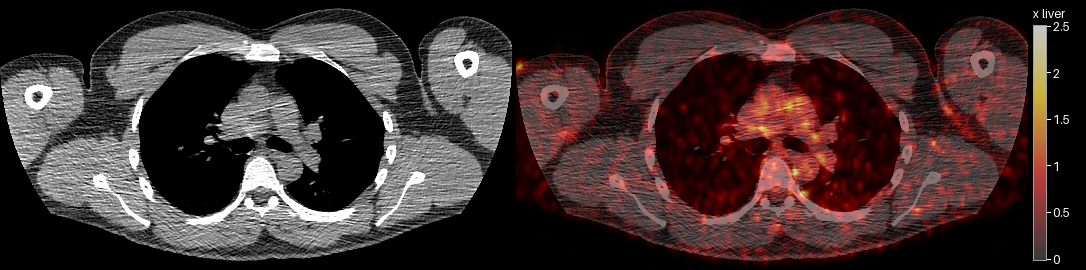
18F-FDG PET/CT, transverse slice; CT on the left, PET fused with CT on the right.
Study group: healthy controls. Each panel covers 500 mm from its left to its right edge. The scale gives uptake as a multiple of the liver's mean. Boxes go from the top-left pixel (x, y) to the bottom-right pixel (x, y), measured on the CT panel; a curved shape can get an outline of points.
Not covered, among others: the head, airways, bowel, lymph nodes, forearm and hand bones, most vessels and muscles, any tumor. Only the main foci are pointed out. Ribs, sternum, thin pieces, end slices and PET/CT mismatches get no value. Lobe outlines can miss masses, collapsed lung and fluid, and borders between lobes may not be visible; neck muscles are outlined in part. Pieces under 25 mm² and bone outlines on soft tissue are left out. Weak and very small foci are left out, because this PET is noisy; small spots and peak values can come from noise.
The slice passes through the chest.
[{"structure": "left lower lobe", "location": "(288, 167) to (360, 211)", "uptake": "mean uptake 0.5 times the liver's"}, {"structure": "right lower lobe", "location": "(170, 153) to (246, 214)", "uptake": "mean uptake 0.4 times the liver's"}, {"structure": "left upper lobe", "location": "(276, 61) to (383, 192)", "uptake": "mean uptake 0.3 times the liver's"}, {"structure": "right upper lobe", "location": "(140, 55) to (252, 200)", "uptake": "mean uptake 0.2 times the liver's"}, {"structure": "aorta", "location": "(239, 87) to (269, 116) and (278, 155) to (303, 182)", "uptake": "mean uptake 0.9 times the liver's"}, {"structure": "pulmonary artery", "location": "outline (280, 95) (293, 98) (297, 131) (316, 153) (314, 163) (304, 161) (274, 124) (256, 135) (240, 132) (229, 137) (229, 132) (239, 130) (249, 122) (268, 119) (272, 102)", "uptake": "mean uptake 1.0 times the liver's"}, {"structure": "left deep back muscles", "location": "(268, 209) to (302, 234)", "uptake": "mean uptake 0.3 times the liver's"}, {"structure": "right deep back muscles", "location": "(224, 210) to (259, 235)", "uptake": "mean uptake 0.3 times the liver's"}, {"structure": "left humerus", "location": "(454, 50) to (478, 77)", "uptake": "mean uptake 0.2 times the liver's"}, {"structure": "right humerus", "location": "(24, 84) to (52, 109)", "uptake": "mean uptake 0.2 times the liver's"}, {"structure": "left scapula", "location": "outline (415, 171) (421, 172) (424, 175) (423, 179) (410, 185) (397, 207) (377, 224) (380, 218) (397, 203)"}, {"structure": "right scapula", "location": "outline (99, 174) (104, 176) (110, 189) (134, 214) (148, 221) (147, 225) (129, 214) (111, 191) (95, 185) (93, 178)"}, {"structure": "sternum", "location": "(245, 43) to (278, 60)"}, {"structure": "vertebrae (parts of two levels)", "location": "(243, 158) to (277, 189) and (269, 196) to (277, 203) and (246, 198) to (253, 203) and (246, 202) to (276, 215)", "uptake": "mean uptake 0.6 times the liver's"}, {"structure": "right ribs", "location": "(184, 50) to (196, 58) and (132, 99) to (142, 129) and (129, 150) to (137, 168) and (140, 178) to (153, 200) and outline (242, 188) (245, 194) (243, 199) (220, 220) (189, 223) (189, 219) (205, 218) (223, 211) (235, 201)"}, {"structure": "left ribs", "location": "(314, 52) to (345, 74) and (383, 112) to (391, 131) and (386, 145) to (394, 161) and (377, 169) to (387, 188) and outline (279, 184) (290, 199) (309, 210) (321, 213) (346, 209) (353, 211) (340, 220) (309, 220) (299, 215) (277, 194)"}]